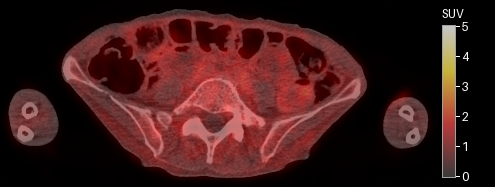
FDG PET/CT, transverse slice; fused image.
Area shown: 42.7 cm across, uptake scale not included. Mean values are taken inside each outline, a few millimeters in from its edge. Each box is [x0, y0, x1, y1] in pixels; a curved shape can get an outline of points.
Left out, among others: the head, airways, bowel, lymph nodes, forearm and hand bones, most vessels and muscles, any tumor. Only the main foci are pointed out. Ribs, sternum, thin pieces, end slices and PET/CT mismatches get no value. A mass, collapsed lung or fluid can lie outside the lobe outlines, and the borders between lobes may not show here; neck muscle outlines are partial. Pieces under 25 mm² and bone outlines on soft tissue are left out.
Pelvis.
Outlined structures:
Right common iliac artery: [201, 65, 212, 73]
Left iliac vein: [221, 71, 239, 81]
Right iliac vein: [186, 74, 199, 85]
Left paraspinal muscles: [218, 143, 259, 173]; mean SUV 1.0
Right paraspinal muscles: [166, 133, 203, 169]; mean SUV 1.1
Left gluteus medius: outline 340,103 340,112 288,146 281,147 284,137 301,123; mean SUV 0.8
Right gluteus medius: outline 92,93 100,94 122,110 137,126 140,138 133,136 119,119 96,101; mean SUV 0.8
Left psoas muscle: [250, 80, 274, 107]; mean SUV 0.8
Left iliacus muscle: [283, 111, 294, 116]
Right psoas muscle: [152, 71, 183, 101]; mean SUV 0.9
Right iliacus muscle: [115, 94, 129, 101]
Left iliac bone: outline 357,77 360,92 356,98 343,99 298,122 282,137 274,153 263,161 260,150 273,123 316,110 334,99; mean SUV 1.2
Right iliac bone: outline 67,56 74,57 86,78 95,85 121,102 149,111 152,125 162,139 159,155 153,155 130,114 106,93 64,76 63,65; mean SUV 1.2
Sacrum: [157, 111, 171, 129]
Vertebra: outline 209,79 231,83 243,104 262,119 256,124 237,122 240,139 231,132 227,133 212,150 211,162 207,161 207,143 199,136 186,135 187,130 197,119 209,133 219,133 235,116 232,111 212,113 192,104 182,113 175,112 175,108; mean SUV 1.5